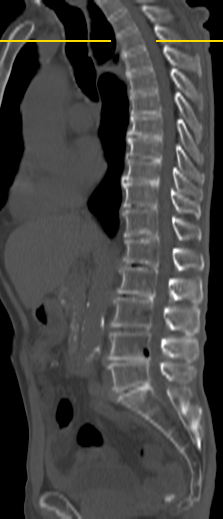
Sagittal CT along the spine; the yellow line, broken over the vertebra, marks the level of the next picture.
Level: T4.
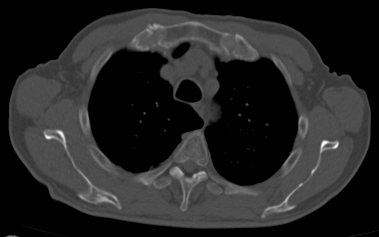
Axial CT, bone window.
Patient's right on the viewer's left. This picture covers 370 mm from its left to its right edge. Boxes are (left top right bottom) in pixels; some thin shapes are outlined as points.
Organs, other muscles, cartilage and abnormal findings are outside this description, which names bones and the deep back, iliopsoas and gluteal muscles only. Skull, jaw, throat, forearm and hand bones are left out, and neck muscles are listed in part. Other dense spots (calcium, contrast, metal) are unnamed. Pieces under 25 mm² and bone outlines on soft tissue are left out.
[{"structure": "T4 vertebra", "location": "(174 132 207 165) and outline 170,170 188,178 201,175 207,177 190,189 186,209 181,208 184,199 181,181 171,176"}, {"structure": "part of T5", "location": "(154 178 169 188) and (207 183 221 193) and (171 166 183 174) and (193 170 206 176)"}, {"structure": "left 1st rib", "location": "(245 41 258 60)"}, {"structure": "left 2nd rib", "location": "(273 57 290 85)"}, {"structure": "left 3rd rib", "location": "(299 115 307 139)"}, {"structure": "left 4th rib", "location": "(282 149 300 176)"}, {"structure": "left 5th rib", "location": "(228 184 255 194) and (208 171 218 181)"}, {"structure": "right 2nd rib", "location": "(91 52 110 80)"}, {"structure": "right 3rd rib", "location": "(79 107 89 134)"}, {"structure": "right 4th rib", "location": "(91 149 116 172)"}, {"structure": "right 5th rib", "location": "(139 163 170 183)"}, {"structure": "sternum", "location": "(158 21 232 50)"}, {"structure": "left scapula", "location": "outline 322,140 336,140 338,146 321,154 309,180 290,196 288,201 293,207 263,216 267,206 280,203 308,178 317,162"}, {"structure": "right scapula", "location": "outline 56,128 64,133 75,165 98,187 115,195 119,208 109,202 95,203 79,196 88,187 86,181 73,166 62,144 44,136 46,129"}, {"structure": "left deep back muscles", "location": "(191 184 215 203)"}, {"structure": "right deep back muscles", "location": "(154 183 181 203)"}]